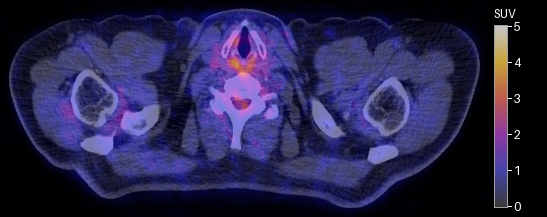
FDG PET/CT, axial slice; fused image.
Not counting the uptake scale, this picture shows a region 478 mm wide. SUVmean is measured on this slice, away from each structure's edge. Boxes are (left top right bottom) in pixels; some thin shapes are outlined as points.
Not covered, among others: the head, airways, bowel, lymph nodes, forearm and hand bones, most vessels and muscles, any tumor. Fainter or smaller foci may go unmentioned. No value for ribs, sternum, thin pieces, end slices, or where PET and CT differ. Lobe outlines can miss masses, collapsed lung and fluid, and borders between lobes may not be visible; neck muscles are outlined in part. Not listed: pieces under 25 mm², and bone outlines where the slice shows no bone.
The slice passes through the lower neck.
Anatomy and uptake:
Left deep back muscles (part): (243 117 275 153); SUVmean 0.9
Right deep back muscles (part): (202 114 230 150); SUVmean 0.9
Left clavicle: (313 101 345 137); SUVmean 0.8
Right clavicle: (121 106 157 134); SUVmean 0.8
Left humerus: (363 77 408 135); SUVmean 0.5
Right humerus: (72 69 117 127); SUVmean 0.5
Left scapula: (369 144 397 162); SUVmean 0.8
Right scapula: (82 120 120 153); SUVmean 0.8
Vertebrae (parts of three levels): (227 74 257 86) and outline 226,83 237,92 248,91 258,83 259,97 265,93 276,95 266,99 264,108 244,121 239,132 239,148 230,146 233,141 231,117 209,90 213,87 224,94 and (266 106 276 117); SUVmean 1.3
A focus of increased uptake lies in the lower neck, near the midline, next to the spine, at (230 60 242 73); peak SUV 3.7 in this picture.